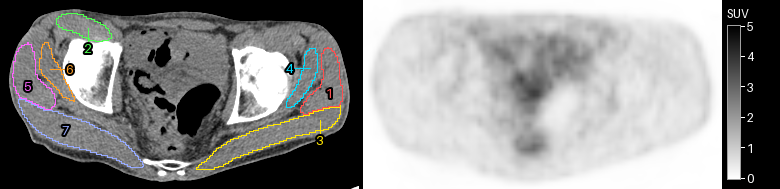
FDG PET/CT, axial slice; left: CT; right: PET, darker meaning more uptake.
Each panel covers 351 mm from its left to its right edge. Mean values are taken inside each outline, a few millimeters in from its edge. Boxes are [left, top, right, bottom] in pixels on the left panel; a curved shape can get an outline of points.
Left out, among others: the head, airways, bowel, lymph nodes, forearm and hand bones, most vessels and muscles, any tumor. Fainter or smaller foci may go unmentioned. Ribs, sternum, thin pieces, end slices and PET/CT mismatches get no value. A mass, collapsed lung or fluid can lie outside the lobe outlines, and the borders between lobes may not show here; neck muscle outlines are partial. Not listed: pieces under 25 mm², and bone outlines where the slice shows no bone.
Pelvis.
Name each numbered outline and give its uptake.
1: left gluteus medius, SUVmean 0.6
2: right iliopsoas, SUVmean 1.0
3: left gluteus maximus, SUVmean 0.6
4: left gluteus minimus, SUVmean 0.7
5: right gluteus medius, SUVmean 0.6
6: right gluteus minimus, SUVmean 0.7
7: right gluteus maximus, SUVmean 0.5
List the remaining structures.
Left external iliac or femoral artery: [246, 28, 254, 37]
Right external iliac or femoral artery: [104, 21, 112, 29]
Left external iliac or femoral vein: [233, 34, 245, 46]
Right external iliac or femoral vein: [112, 28, 122, 38]
Left iliopsoas: [250, 25, 295, 49]; SUVmean 0.8
Left ilium and acetabulum: [227, 47, 291, 123]; SUVmean 0.8
Right ilium and acetabulum: [64, 39, 122, 112]; SUVmean 0.9
Sacrum: [144, 159, 188, 175]
Left femur: [259, 68, 284, 92]